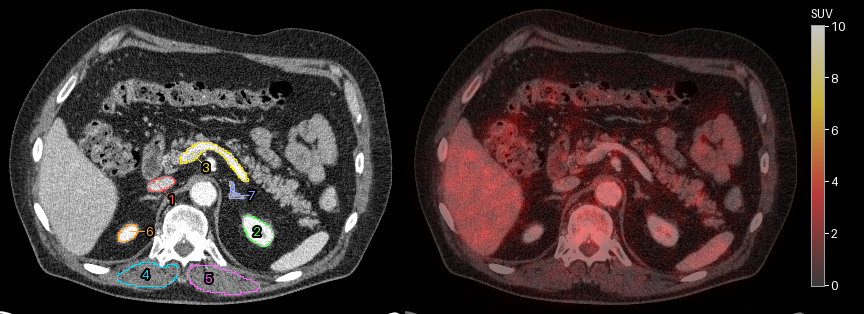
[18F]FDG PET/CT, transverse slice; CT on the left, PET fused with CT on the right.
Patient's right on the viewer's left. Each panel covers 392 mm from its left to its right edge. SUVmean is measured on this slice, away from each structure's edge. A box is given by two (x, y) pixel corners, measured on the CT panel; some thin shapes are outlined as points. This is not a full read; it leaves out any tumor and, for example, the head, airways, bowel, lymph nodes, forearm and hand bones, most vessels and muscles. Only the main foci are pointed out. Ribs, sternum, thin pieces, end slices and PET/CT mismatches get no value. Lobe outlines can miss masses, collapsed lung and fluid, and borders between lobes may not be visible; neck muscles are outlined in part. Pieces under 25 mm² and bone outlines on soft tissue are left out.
Abdominal level.
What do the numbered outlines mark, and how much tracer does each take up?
1: IVC, mean SUV 1.7
2: left kidney, mean SUV 2.2
3: portal or splenic vein
4: right paraspinal muscles, mean SUV 1.0
5: left paraspinal muscles, mean SUV 0.8
6: right kidney
7: left adrenal
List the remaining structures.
Right adrenal: (141, 195)-(160, 200)
Liver: (40, 118)-(119, 254); mean SUV 2.4
Pancreas: outline (241, 156) (253, 156) (254, 161) (266, 165) (272, 175) (294, 179) (296, 192) (310, 201) (314, 214) (298, 214) (292, 211) (290, 204) (274, 198) (255, 181) (252, 170) (241, 161) and (164, 133)-(206, 163) and (227, 139)-(240, 154) and (298, 216)-(314, 226); mean SUV 1.6
Spleen: (270, 232)-(328, 271); mean SUV 1.9
Aorta: (190, 181)-(216, 204); mean SUV 2.6
Vertebra: (158, 205)-(206, 266); mean SUV 2.7
Right ribs: (57, 76)-(76, 101) and (33, 138)-(42, 160) and (35, 204)-(48, 229) and (149, 237)-(161, 257) and (84, 264)-(108, 272)
Left ribs: (355, 153)-(362, 172) and (346, 213)-(356, 231) and (206, 240)-(225, 265) and (277, 272)-(300, 280)